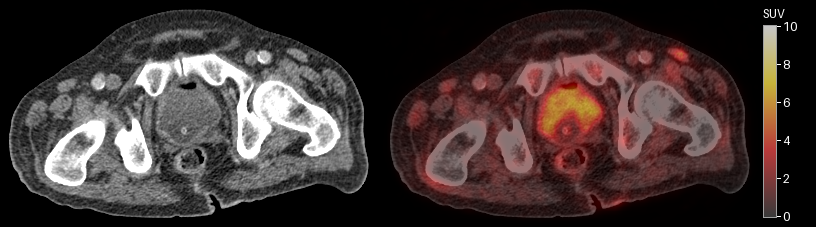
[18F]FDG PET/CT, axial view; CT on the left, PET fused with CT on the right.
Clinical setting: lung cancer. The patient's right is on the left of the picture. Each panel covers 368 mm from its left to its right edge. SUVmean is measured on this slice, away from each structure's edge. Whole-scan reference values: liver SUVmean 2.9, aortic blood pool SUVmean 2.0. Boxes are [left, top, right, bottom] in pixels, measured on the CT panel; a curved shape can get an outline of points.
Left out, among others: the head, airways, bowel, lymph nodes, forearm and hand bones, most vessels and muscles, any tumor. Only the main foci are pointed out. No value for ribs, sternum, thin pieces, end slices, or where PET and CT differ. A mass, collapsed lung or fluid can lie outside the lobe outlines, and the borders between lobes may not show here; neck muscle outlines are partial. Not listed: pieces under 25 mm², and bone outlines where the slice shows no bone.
Pelvis.
Outlined structures:
- Bladder: [156, 86, 220, 135]; SUV up to 6.7 here
- Left femoral artery: [258, 50, 271, 63]
- Right femoral artery: [92, 75, 103, 89]
- Left femoral vein: [244, 50, 257, 65]
- Right femoral vein: [106, 74, 120, 89]
- Left gluteus maximus: [226, 154, 348, 188]; mean SUV 1.0
- Right gluteus maximus: [76, 178, 175, 203]; mean SUV 0.9
- Left iliopsoas muscle: [276, 60, 305, 93]; mean SUV 2.2
- Right iliopsoas muscle: [73, 95, 92, 119]; mean SUV 1.6
- Left acetabulum, ischium and pubis: outline 203,54 214,54 249,78 245,81 246,89 252,86 246,98 246,109 262,115 271,126 260,143 259,153 251,159 241,156 238,151 236,107 240,102 240,84 234,77 227,76 222,83 212,85 195,74 184,73 183,58; mean SUV 1.6
- Right ischium: [118, 120, 151, 173]; mean SUV 1.0
- Right pubis: [136, 60, 180, 96]; mean SUV 1.9
- Left femur: [253, 79, 339, 155]; mean SUV 0.6
- Right femur: [45, 117, 106, 186]; mean SUV 0.6